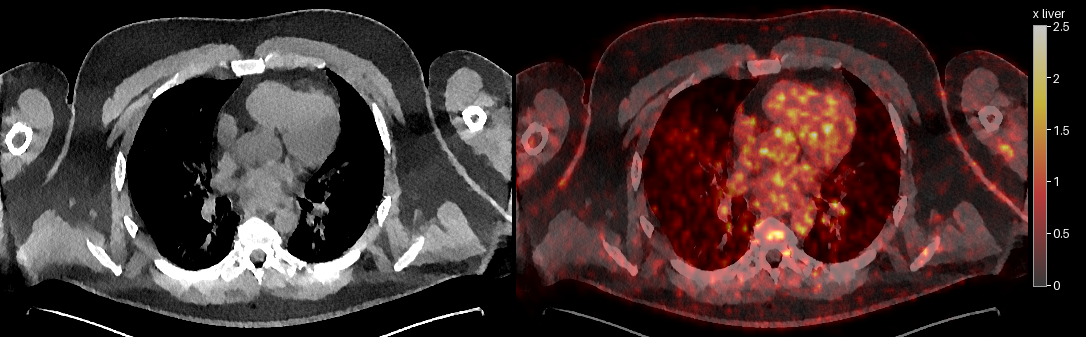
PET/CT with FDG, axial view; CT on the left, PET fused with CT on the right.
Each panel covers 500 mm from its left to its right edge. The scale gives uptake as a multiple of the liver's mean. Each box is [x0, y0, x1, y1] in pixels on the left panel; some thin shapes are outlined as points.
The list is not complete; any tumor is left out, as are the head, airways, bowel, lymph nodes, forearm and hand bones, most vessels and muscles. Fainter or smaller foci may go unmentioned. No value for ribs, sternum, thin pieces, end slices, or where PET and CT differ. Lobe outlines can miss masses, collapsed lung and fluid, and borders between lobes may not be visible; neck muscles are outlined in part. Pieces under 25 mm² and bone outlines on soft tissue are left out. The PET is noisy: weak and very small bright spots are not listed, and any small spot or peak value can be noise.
Thoracic level.
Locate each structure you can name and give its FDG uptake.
Structures:
Lower lobe of the left lung: [288, 202, 375, 264]; about 0.4 x liver
Lower lobe of the right lung: [141, 211, 238, 270]; about 0.5 x liver
Middle lobe of the right lung: [127, 79, 240, 216]; about 0.4 x liver
Upper lobe of the left lung: [305, 71, 384, 205]; about 0.3 x liver
Upper lobe of the right lung: outline 192,79 226,81 210,90 203,97 200,107 193,108 193,105 200,105 202,100 199,99 198,102 198,97 193,95 191,87 181,85
Heart muscle: [280, 92, 340, 166]; about 1.0 x liver
Left atrium: [243, 161, 294, 199]; about 1.1 x liver
Right atrium: [217, 118, 236, 151]; about 0.8 x liver
Left ventricle: [300, 107, 328, 152]; about 1.4 x liver
Right ventricle: [244, 81, 303, 131]; about 1.0 x liver
Aorta: [235, 132, 272, 159] and [275, 209, 298, 233]; about 1.1 x liver
Left paraspinal muscles: [264, 270, 302, 293]; about 0.5 x liver
Right paraspinal muscles: [214, 272, 256, 296]; about 0.5 x liver
Left humerus: [464, 105, 486, 130]; about 0.3 x liver
Right humerus: [6, 122, 31, 155]; about 0.5 x liver
Left scapula: outline 421,237 423,237 423,245 420,251 409,264 398,270 396,268 398,261
Right scapula: outline 87,242 99,246 109,259 116,266 119,266 120,273 113,273 100,262 90,251
Sternum: [232, 59, 263, 75]
Vertebrae (parts of two levels): [239, 217, 274, 237] and outline 256,243 269,243 274,257 292,266 294,274 287,276 274,267 265,268 267,254 261,248 253,248 248,259 254,268 244,268 237,276 222,279 221,275 227,269 241,262 244,246 251,249 and [255, 272, 263, 282]; about 0.6 x liver
Right ribs: [154, 73, 177, 97] and [115, 152, 125, 188] and [124, 217, 136, 236] and outline 236,242 240,246 240,257 213,279 180,280 164,273 155,263 155,260 163,260 188,271 206,269 222,261
Left ribs: [372, 104, 389, 150] and [377, 197, 390, 225] and outline 277,238 279,238 280,247 302,263 300,268 294,268 275,255 274,243 and outline 352,250 359,250 356,260 344,268 332,271 328,276 321,274 318,279 315,273 317,264 337,260 350,254